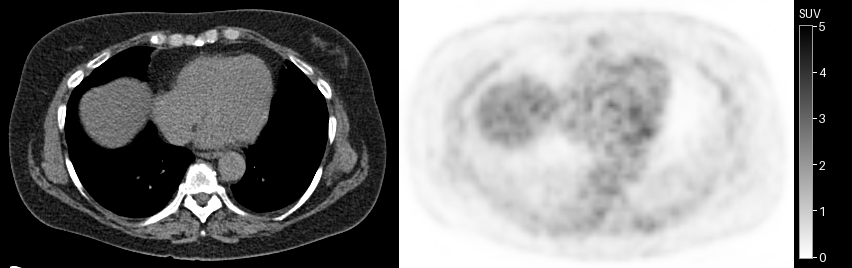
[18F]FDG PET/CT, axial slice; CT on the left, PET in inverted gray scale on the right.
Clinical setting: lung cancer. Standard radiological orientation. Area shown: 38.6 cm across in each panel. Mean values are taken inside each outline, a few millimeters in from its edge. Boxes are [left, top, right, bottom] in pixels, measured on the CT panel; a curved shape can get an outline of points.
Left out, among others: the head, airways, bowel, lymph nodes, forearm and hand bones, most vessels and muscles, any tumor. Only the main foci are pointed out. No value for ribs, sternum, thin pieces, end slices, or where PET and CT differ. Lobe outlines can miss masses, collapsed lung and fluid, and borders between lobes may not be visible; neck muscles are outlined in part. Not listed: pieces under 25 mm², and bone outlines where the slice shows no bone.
Lower chest and upper abdomen.
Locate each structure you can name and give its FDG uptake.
Structures:
- Liver: [79, 78, 150, 146]; SUVmean about 1.9
- Left lower lobe: [231, 101, 327, 211]; SUVmean about 0.5
- Right lower lobe: [65, 90, 193, 217]; SUVmean about 0.6
- Right middle lobe: [76, 47, 150, 91]; SUVmean about 0.4
- Left upper lobe: [270, 61, 324, 114]; SUVmean about 0.2
- Myocardium: outline 244,55 258,56 267,64 272,73 273,94 264,128 250,142 237,143 234,139 253,128 262,108 265,73 261,66 255,62 237,66 227,79 223,95 207,117 202,110 220,72; SUVmean about 1.6
- Left atrium: [196, 119, 232, 146]; SUVmean about 1.5
- Right atrium: [151, 92, 201, 143]; SUVmean about 1.4
- Left ventricle: [208, 63, 264, 138]; SUVmean about 1.8
- Right ventricle: [171, 53, 238, 111]; SUVmean about 1.4
- Aorta: [217, 152, 246, 180]; SUVmean about 1.4
- Left deep back muscles: [208, 212, 253, 234]; SUVmean about 1.3
- Right deep back muscles: [153, 212, 198, 237]; SUVmean about 1.4
- Sternum: [189, 35, 210, 45]
- Vertebrae (parts of two levels): [185, 166, 219, 192] and [185, 196, 193, 202] and [208, 196, 218, 203] and [184, 201, 221, 220]
- Right ribs: [88, 53, 107, 68] and [68, 72, 82, 88] and [59, 107, 66, 129] and [67, 159, 86, 197] and outline 180,186 183,187 184,195 173,212 147,222 172,203 178,194
- Left ribs: [291, 58, 312, 74] and [317, 81, 330, 98] and [328, 118, 335, 143] and [274, 170, 321, 219] and [219, 187, 244, 214]